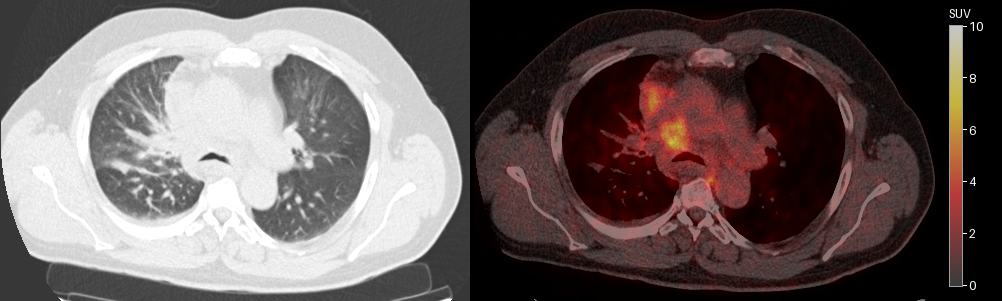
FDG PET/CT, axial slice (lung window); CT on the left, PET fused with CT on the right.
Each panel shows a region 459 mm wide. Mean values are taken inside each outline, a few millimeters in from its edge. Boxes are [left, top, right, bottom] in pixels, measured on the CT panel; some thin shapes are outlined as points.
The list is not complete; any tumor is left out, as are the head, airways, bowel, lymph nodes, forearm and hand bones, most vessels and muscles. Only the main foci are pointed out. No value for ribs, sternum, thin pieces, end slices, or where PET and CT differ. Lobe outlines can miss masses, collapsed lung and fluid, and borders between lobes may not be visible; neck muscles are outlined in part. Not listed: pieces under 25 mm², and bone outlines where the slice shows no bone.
Thoracic level.
Outlined structures:
Left lower lobe: [252, 174, 362, 242]; SUVmean 0.6
Right lower lobe: [94, 164, 194, 222]; SUVmean 1.0
Left upper lobe: [272, 54, 370, 179]; SUVmean 0.6
Right upper lobe: [89, 55, 182, 174] and [172, 171, 203, 203]; SUVmean 0.7
Aorta: [206, 81, 242, 134] and [241, 166, 276, 208]; SUVmean 1.9
Pulmonary artery: [248, 106, 285, 165]; SUVmean 1.6
Left deep back muscles: [224, 232, 262, 262]; SUVmean 0.8
Right deep back muscles: [180, 228, 216, 254]; SUVmean 0.8
Left scapula: outline 408,183 414,185 414,190 393,202 381,229 350,259 352,252 381,225 390,201
Right scapula: outline 41,166 49,171 60,203 82,219 96,237 110,247 96,248 95,238 88,228 60,207 51,186 33,172 33,168
Sternum: [220, 48, 256, 64]
Vertebrae (parts of two levels): [206, 178, 239, 210] and [204, 211, 217, 224] and [224, 214, 254, 242] and [186, 223, 202, 234] and [215, 228, 225, 239]
Right ribs: [109, 51, 156, 79] and [78, 114, 88, 165] and outline 202,197 205,209 182,232 167,236 138,236 121,227 109,214 138,228 163,228 192,213
Left ribs: [315, 58, 340, 76] and [365, 95, 377, 131] and outline 374,163 376,163 376,174 373,185 364,205 354,217 355,203 366,175 and outline 241,205 245,214 273,240 276,247 257,240 238,213
A focus of increased uptake lies in the chest, right of the midline, next to the aorta, at [185, 117, 215, 154]; peak SUV 7.6 in this picture. Focal uptake in the chest, right of the midline, at [172, 86, 192, 115]: peak SUV 5.8 in this picture.